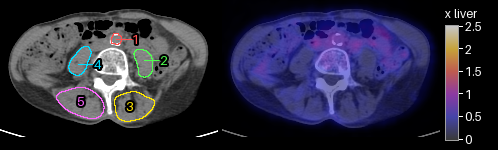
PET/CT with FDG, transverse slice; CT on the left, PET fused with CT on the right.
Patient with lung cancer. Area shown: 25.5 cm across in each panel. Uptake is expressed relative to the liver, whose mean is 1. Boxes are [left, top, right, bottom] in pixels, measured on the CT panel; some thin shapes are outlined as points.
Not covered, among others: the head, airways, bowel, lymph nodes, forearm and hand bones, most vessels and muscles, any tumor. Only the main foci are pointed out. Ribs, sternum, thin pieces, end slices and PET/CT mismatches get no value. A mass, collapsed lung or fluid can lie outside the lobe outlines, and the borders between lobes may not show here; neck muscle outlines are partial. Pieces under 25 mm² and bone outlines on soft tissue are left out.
The slice passes through the abdomen.
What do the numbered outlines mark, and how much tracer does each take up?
1: aorta
2: left psoas, mean uptake 0.3 times the liver's
3: left deep back muscles, mean uptake 0.3 times the liver's
4: right psoas, mean uptake 0.3 times the liver's
5: right deep back muscles, mean uptake 0.3 times the liver's
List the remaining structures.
Vertebra: [93, 48, 135, 113]; mean uptake 0.6 times the liver's